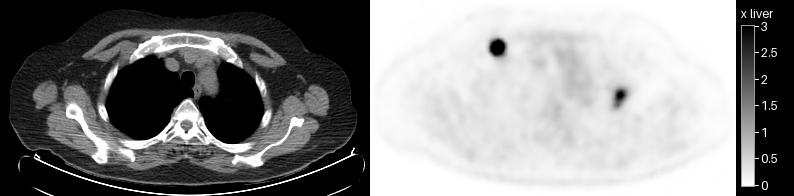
FDG PET/CT, transverse slice; CT on the left, PET in inverted gray scale on the right.
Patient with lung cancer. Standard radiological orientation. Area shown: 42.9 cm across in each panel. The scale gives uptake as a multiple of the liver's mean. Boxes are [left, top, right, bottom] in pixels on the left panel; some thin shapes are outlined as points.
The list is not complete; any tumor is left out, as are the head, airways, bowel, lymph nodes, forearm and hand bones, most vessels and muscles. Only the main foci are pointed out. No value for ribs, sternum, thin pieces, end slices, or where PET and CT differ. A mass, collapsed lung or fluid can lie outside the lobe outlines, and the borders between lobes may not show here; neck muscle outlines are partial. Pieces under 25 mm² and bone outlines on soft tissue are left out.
Thoracic level.
Left upper lobe, [199, 62, 262, 143], mean uptake 0.3 times the liver's. Right upper lobe [107, 56, 193, 139]: mean uptake 0.3 times the liver's. Aorta at [200, 70, 217, 92]. Left deep back muscles, [189, 139, 210, 157], mean uptake 0.3 times the liver's. Right deep back muscles [159, 138, 182, 155]: mean uptake 0.3 times the liver's. The left scapula is at outline 293,117 302,119 302,123 299,126 294,125 280,143 268,148 263,153 260,164 253,165 243,160 234,162 236,155 249,157 279,141 286,134. Right scapula, outline 71,102 80,108 93,132 106,142 131,149 133,159 120,151 108,151 105,161 97,161 93,157 96,151 94,143 80,124 66,115 67,106, mean uptake 0.4 times the liver's. Sternum: [159, 33, 215, 50]. The vertebrae (parts of two levels) are at [175, 100, 198, 120] and outline 192,121 195,121 207,143 202,143 194,135 188,138 179,134 163,141 177,122 186,134 193,126. The right ribs are at [131, 53, 139, 62] and [104, 66, 116, 89] and [99, 106, 107, 121] and outline 173,118 174,121 171,127 161,140 141,148 132,148 122,143 144,141 155,137. Left ribs: [230, 57, 241, 67] and [256, 75, 265, 95] and [262, 111, 270, 126] and outline 200,118 202,118 207,130 220,142 232,145 250,144 250,146 232,152 220,147 213,143 198,126.
There is a focus of increased uptake in the chest, right of the midline, next to a right rib (peak over 3 x liver, where the scale ends), at [119, 38, 136, 56]. Focal uptake in the left lung field, in or next to the left upper lobe, at [244, 89, 256, 106]: peak over 3 x liver, where the scale ends.